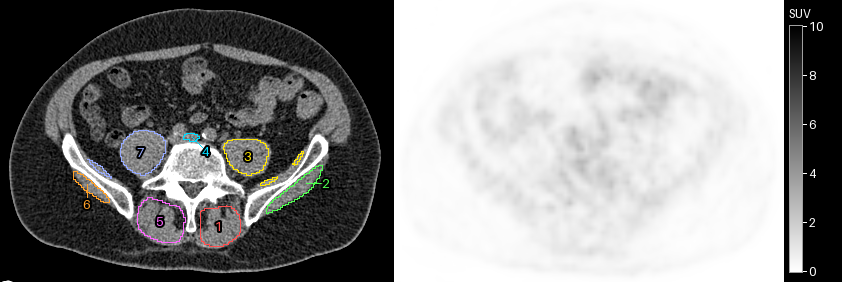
[18F]FDG PET/CT, axial view; left: CT; right: PET, darker meaning more uptake.
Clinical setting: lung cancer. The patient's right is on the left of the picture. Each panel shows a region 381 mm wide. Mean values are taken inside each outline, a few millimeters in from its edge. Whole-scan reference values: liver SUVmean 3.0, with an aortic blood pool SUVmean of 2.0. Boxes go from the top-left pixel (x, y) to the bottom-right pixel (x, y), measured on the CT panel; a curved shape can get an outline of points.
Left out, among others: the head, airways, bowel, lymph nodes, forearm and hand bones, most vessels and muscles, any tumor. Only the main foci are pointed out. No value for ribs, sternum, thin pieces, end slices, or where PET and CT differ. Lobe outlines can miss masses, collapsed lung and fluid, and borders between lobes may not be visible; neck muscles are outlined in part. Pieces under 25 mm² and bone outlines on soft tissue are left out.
Pelvis.
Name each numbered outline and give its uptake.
1: left deep back muscles, SUVmean 0.8
2: left gluteus medius, SUVmean 0.5
3: left psoas and iliacus, SUVmean 0.8
4: left common iliac vein
5: right deep back muscles, SUVmean 0.8
6: right gluteus medius, SUVmean 0.7
7: right psoas and iliacus, SUVmean 0.7
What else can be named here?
Left common iliac artery: (201, 128) to (217, 141)
Right common iliac artery: (172, 123) to (186, 135)
Right common iliac vein: (169, 134) to (180, 144)
Left ilium: outline (315, 134) (322, 134) (328, 143) (322, 158) (293, 184) (273, 196) (263, 206) (256, 221) (246, 226) (244, 211) (250, 194) (288, 179) (306, 156); SUVmean 1.0
Right ilium: outline (66, 133) (71, 134) (83, 161) (90, 168) (131, 194) (131, 218) (116, 209) (115, 203) (100, 187) (67, 161) (63, 152); SUVmean 1.1
Vertebra: outline (184, 143) (196, 143) (216, 150) (222, 157) (225, 175) (243, 191) (242, 196) (224, 193) (214, 201) (204, 196) (194, 208) (192, 218) (196, 229) (191, 232) (186, 229) (187, 208) (182, 199) (167, 196) (165, 189) (143, 187) (144, 182) (160, 175) (173, 148); SUVmean 1.7